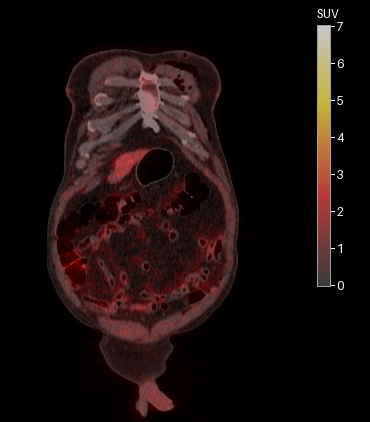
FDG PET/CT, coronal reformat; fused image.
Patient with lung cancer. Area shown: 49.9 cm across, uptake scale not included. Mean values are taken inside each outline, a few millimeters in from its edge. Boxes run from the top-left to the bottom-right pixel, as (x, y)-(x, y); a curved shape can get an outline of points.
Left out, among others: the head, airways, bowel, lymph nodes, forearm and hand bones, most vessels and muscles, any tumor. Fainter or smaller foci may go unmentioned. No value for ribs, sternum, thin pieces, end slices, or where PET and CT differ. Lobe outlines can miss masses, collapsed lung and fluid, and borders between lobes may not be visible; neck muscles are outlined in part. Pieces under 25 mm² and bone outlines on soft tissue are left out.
The plane lies in the front part of the trunk.
[{"structure": "liver", "location": "(108, 148)-(147, 183) and (84, 176)-(100, 190)", "uptake": "mean SUV 1.9"}, {"structure": "stomach with its contents", "location": "(135, 148)-(173, 185)", "uptake": "mean SUV 0.2, well below the liver"}, {"structure": "sternum", "location": "(138, 71)-(159, 113)"}, {"structure": "right ribs", "location": "(94, 94)-(103, 104) and (87, 122)-(89, 128)"}]